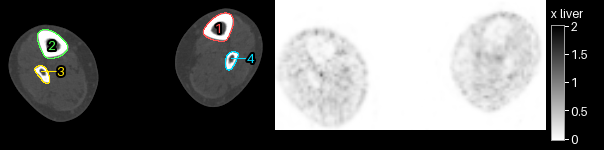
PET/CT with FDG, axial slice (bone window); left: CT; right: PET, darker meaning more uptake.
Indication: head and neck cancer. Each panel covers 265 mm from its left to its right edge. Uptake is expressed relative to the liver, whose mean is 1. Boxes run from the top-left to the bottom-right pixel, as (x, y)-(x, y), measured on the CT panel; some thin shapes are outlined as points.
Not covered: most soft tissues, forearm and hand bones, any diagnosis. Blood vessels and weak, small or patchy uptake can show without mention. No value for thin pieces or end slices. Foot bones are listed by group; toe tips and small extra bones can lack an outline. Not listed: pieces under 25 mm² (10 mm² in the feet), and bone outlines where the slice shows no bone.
Lower legs.
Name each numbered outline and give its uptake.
1: left tibia, mean uptake 0.1 times the liver's
2: right tibia, mean uptake 0.1 times the liver's
3: right fibula
4: left fibula